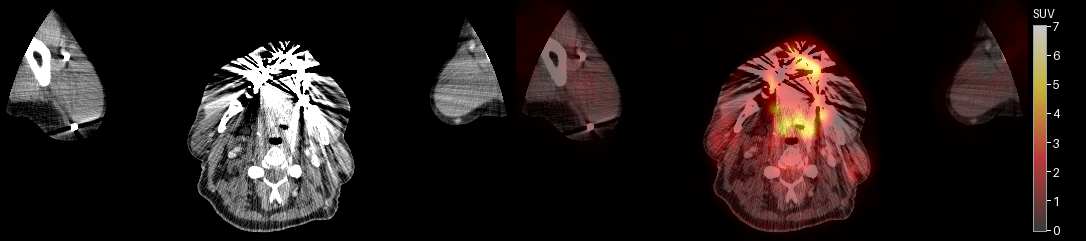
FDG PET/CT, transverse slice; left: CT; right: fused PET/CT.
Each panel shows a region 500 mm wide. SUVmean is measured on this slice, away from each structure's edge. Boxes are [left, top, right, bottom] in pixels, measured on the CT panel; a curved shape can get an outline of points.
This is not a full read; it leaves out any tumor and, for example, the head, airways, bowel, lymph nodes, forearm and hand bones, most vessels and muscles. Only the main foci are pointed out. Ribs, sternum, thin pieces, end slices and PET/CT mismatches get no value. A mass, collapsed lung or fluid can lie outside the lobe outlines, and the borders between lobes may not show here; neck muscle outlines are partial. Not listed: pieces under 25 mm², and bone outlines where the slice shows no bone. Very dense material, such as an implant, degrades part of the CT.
Level of the upper cervical spine.
Outlined structures:
- Right humerus: [26, 39, 50, 87]; SUVmean about 0.4
- Cervical vertebrae (parts of two levels): [264, 147, 283, 163] and [261, 161, 268, 167] and [281, 161, 287, 167] and [289, 165, 300, 177] and [249, 167, 262, 178] and [263, 178, 287, 203]
A focus of increased uptake lies at the level of the upper neck, over 4 cm in front of the spine, at [272, 45, 305, 84]; peak SUV 6.0 in this picture. An area of increased uptake lies at the level of the upper neck, near the midline, in front of the spine, covering [253, 95, 311, 139]; peak SUV 5.7 in this picture. There is a focus of increased uptake at the level of the upper neck, over 4 cm in front of the spine (peak SUV 3.8 in this picture), at [252, 76, 260, 91].